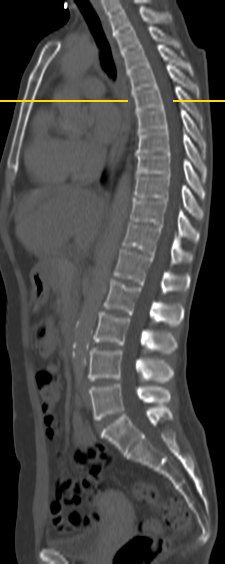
The yellow line on this side view shows where the following axial slice lies.
Level: T6.
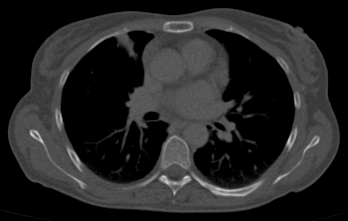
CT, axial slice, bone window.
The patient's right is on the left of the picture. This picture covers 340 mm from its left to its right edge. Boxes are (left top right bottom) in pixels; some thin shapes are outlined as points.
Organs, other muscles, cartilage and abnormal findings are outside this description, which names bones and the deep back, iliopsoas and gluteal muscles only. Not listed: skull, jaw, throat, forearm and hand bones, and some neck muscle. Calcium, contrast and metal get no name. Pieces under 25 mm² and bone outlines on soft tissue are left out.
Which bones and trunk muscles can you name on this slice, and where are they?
| Structure | Location |
|---|---|
| T6 | (162 135 190 168) and (159 175 190 194) |
| left rib 3 | (228 28 247 37) |
| left rib 4 | (277 58 288 73) |
| left rib 5 | (294 92 299 108) |
| left rib 6 | (286 128 296 151) |
| left rib 7 | outline 190,169 203,181 222,189 247,188 254,183 262,180 262,182 242,196 216,194 194,178 |
| right rib 3 | (88 32 118 50) |
| right rib 4 | (59 71 68 87) |
| right rib 5 | (55 109 62 130) |
| right rib 6 | (68 148 82 171) |
| right rib 7 | (129 169 159 188) |
| sternum | (164 21 192 32) |
| left scapula | (274 135 319 182) |
| right scapula | (29 129 85 188) |
| left paraspinal muscles | (179 185 207 202) |
| right paraspinal muscles | (142 183 170 201) |